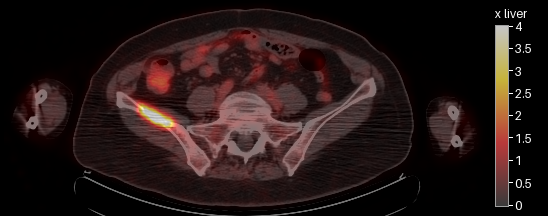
FDG PET/CT, axial slice; fused image.
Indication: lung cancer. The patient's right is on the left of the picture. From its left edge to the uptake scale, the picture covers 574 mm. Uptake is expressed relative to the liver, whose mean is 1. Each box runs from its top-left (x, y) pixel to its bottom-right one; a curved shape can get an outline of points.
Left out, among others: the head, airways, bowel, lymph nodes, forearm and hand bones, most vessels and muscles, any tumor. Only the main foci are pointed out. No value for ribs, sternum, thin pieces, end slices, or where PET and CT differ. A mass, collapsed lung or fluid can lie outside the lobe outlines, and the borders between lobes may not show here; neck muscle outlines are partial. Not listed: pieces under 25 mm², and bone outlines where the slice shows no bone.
The slice passes through the pelvis.
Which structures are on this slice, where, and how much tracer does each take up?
The left iliac artery is at (259, 84) to (273, 96). The right iliac artery is at (218, 80) to (232, 94). The left iliac vein is at (254, 89) to (274, 104). Right iliac vein at (216, 95) to (224, 104). Left deep back muscles, (250, 157) to (282, 179), mean uptake 0.3 times the liver's. The right deep back muscles are at (210, 157) to (241, 178), mean uptake 0.3 times the liver's. Right gluteus maximus at (173, 162) to (185, 169). Left gluteus medius outline (362, 100) (366, 100) (369, 107) (365, 118) (344, 136) (320, 152) (310, 155) (309, 148) (322, 129): mean uptake 0.2 times the liver's. The right gluteus medius is at outline (124, 110) (151, 120) (180, 145) (184, 155) (180, 157) (137, 134) (121, 118) (120, 113), mean uptake 0.3 times the liver's. The left psoas is at (274, 85) to (304, 111), mean uptake 0.2 times the liver's. The left iliacus is at (307, 103) to (336, 118). Right psoas (188, 87) to (214, 113): mean uptake 0.3 times the liver's. Right iliopsoas, (145, 105) to (186, 122), no mean, as the focus overlaps it. Left ilium outline (368, 79) (373, 80) (374, 94) (326, 121) (317, 130) (302, 160) (289, 175) (283, 158) (300, 137) (305, 125) (341, 106): mean uptake 0.4 times the liver's. Right ilium, outline (164, 121) (182, 126) (205, 154) (209, 165) (203, 175) (198, 175) (189, 165) (185, 150) (167, 129) and (117, 92) to (142, 112), mean uptake 0.6 times the liver's. Sacrum, (187, 109) to (301, 162), mean uptake 0.5 times the liver's. Vertebra: (221, 92) to (265, 108).
A focus of increased uptake lies at the edge of the right iliopsoas, at (139, 104) to (173, 127); peak above 4 times the liver's mean, the top of the scale.